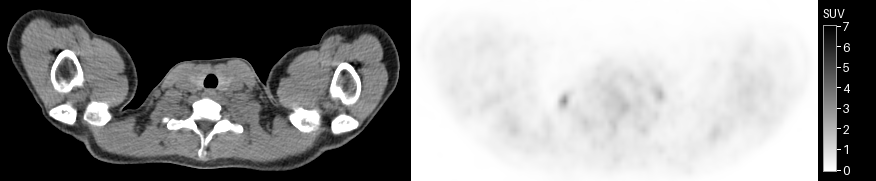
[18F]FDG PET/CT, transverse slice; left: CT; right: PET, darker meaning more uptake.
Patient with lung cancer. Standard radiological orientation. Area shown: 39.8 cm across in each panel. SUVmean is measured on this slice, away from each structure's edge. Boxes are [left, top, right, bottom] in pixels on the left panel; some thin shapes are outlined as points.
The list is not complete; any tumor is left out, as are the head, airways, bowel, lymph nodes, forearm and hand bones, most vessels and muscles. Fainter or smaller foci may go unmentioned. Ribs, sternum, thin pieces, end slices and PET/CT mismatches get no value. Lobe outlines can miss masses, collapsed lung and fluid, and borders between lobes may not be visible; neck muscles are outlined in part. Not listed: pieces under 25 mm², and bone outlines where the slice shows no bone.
Level of the thoracic inlet.
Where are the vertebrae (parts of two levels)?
At [192, 100, 220, 119] and [167, 113, 197, 129] and [215, 121, 242, 132] and [204, 127, 228, 145].
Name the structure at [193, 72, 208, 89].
Right thyroid lobe.
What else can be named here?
Left scapula: [332, 109, 357, 134]; SUVmean 0.6
Left clavicle: [289, 108, 320, 131]; SUVmean 0.7
Right scapula: [51, 98, 75, 124]; SUVmean 0.5
Right deep back muscles: [168, 131, 196, 153]; SUVmean 0.7
Left deep back muscles: [209, 134, 238, 155]; SUVmean 0.6
Right humerus: [51, 50, 84, 96]; SUVmean 0.5
Right clavicle: [85, 102, 110, 124]; SUVmean 0.9
Left humerus: [330, 62, 360, 108]; SUVmean 0.8
Left thyroid lobe: [216, 73, 229, 90]